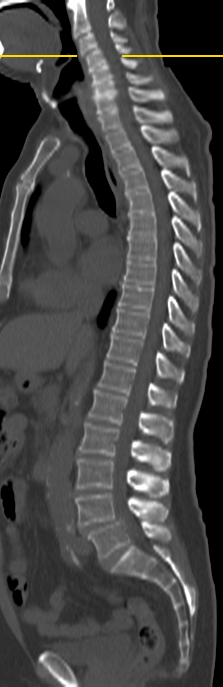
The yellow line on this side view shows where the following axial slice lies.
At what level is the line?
The line crosses the C4 vertebral body.
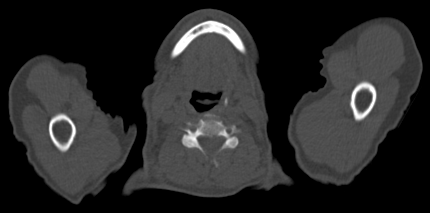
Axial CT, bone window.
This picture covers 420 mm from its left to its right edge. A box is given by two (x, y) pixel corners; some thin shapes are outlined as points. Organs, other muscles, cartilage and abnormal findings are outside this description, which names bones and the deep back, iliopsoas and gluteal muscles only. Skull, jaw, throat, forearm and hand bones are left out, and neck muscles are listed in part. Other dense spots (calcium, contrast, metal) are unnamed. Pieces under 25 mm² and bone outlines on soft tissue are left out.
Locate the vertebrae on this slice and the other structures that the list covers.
| Structure | Location |
|---|---|
| C4 | (182, 120)-(239, 150) |
| left humerus | (350, 79)-(376, 120) |
| right humerus | (49, 112)-(75, 151) |